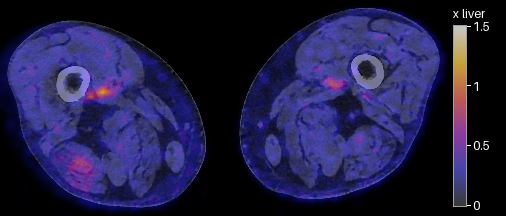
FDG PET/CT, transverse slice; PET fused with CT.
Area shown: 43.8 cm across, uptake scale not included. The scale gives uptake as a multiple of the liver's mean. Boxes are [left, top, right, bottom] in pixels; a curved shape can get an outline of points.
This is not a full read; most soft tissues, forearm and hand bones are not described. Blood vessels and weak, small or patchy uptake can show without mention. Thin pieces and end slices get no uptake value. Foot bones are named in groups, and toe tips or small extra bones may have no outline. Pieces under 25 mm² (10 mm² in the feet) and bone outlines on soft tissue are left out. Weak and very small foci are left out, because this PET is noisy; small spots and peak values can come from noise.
Thigh level.
[{"structure": "left femur", "location": "[351, 53, 384, 89]", "uptake": "mean uptake 0.1 times the liver's"}, {"structure": "right femur", "location": "[56, 65, 89, 101]", "uptake": "mean uptake 0.1 times the liver's"}]